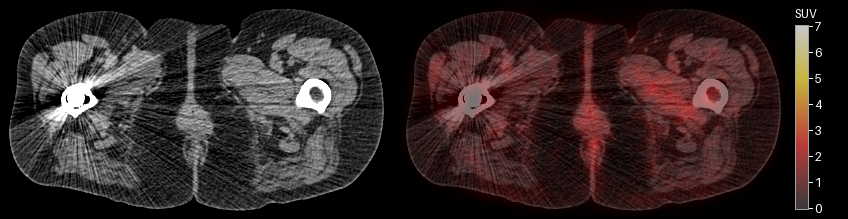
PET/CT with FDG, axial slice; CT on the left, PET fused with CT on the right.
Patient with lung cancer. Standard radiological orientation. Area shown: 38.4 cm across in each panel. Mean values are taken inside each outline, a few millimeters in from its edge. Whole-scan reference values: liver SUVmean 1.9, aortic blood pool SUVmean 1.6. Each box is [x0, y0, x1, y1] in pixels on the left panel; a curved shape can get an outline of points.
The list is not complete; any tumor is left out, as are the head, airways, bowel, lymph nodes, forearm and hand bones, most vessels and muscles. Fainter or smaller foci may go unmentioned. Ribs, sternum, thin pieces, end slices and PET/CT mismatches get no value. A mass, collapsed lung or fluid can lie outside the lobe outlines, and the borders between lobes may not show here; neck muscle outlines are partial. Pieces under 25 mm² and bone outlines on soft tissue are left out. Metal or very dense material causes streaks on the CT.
Level of the upper thighs, below the pelvic bones.
| Structure | Location | Uptake |
|---|---|---|
| left gluteus maximus | [262, 127, 335, 186] | mean SUV 0.6 |
| right gluteus maximus | [55, 138, 131, 183] | mean SUV 0.6 |
| left femur | [296, 78, 330, 112] | mean SUV 1.3 |
| right femur | [61, 82, 96, 116] | mean SUV 0.6 |